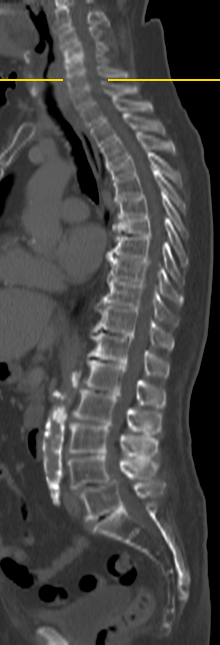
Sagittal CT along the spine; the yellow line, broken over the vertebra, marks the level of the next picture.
The slice is at C6.
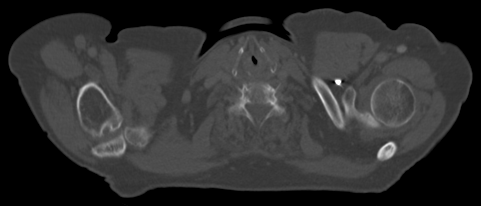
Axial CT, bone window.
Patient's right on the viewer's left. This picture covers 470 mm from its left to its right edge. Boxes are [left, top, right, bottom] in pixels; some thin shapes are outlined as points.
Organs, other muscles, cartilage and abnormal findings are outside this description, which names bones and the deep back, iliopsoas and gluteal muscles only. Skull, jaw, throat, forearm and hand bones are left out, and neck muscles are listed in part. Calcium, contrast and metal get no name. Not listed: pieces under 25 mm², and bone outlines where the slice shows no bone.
| Structure | Location |
|---|---|
| C6 vertebra | [229, 84, 285, 125] |
| left clavicle | outline 312,76 320,78 329,89 347,119 346,129 337,126 330,117 313,85 |
| right clavicle | [125, 125, 151, 146] |
| left humerus | [369, 79, 415, 128] |
| right humerus | [76, 81, 122, 140] |
| left scapula | [342, 90, 386, 128] and [377, 141, 396, 160] |
| right scapula | outline 123,125 126,127 124,135 127,142 124,150 119,142 114,142 102,145 92,152 99,141 114,135 |
| left deep back muscles (part) | [266, 120, 292, 151] |
| right deep back muscles (part) | [219, 121, 246, 148] |